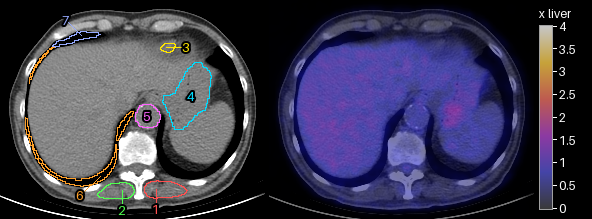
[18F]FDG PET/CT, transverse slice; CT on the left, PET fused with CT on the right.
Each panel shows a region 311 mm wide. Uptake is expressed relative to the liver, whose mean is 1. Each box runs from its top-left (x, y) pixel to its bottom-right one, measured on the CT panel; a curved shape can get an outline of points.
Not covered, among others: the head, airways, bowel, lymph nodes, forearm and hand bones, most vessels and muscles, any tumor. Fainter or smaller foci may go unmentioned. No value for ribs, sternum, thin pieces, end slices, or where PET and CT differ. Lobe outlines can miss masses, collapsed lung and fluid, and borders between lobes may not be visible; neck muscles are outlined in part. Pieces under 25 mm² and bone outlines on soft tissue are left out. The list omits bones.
Level of the lung bases and upper abdomen.
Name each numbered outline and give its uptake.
1: left paraspinal muscles, about 0.4 x liver
2: right paraspinal muscles, about 0.4 x liver
3: right ventricle
4: stomach with its contents, about 1.1 x liver
5: aorta, about 0.8 x liver
6: lower lobe of the right lung
7: middle lobe of the right lung
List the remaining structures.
Liver: (28, 43) to (184, 175); mean uptake on this slice 0.9 times the whole liver's mean
Lower lobe of the left lung: outline (220, 53) (230, 59) (241, 84) (243, 116) (238, 143) (223, 165) (210, 174) (198, 177) (172, 175) (162, 166) (158, 156) (157, 136) (161, 121) (162, 154) (175, 167) (188, 172) (202, 172) (218, 162) (234, 139) (236, 105) (233, 90) (221, 68) (208, 61) (212, 55)
Spleen: (170, 102) to (232, 162); about 0.7 x liver
IVC: (115, 95) to (132, 111)